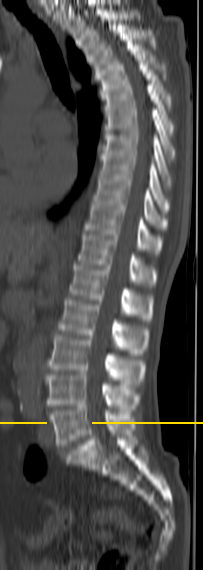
The yellow line on this side view shows where the following axial slice lies.
The slice is at L5.
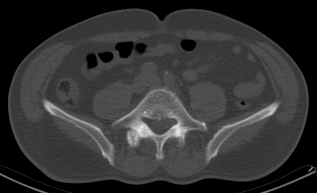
CT, axial slice, bone window.
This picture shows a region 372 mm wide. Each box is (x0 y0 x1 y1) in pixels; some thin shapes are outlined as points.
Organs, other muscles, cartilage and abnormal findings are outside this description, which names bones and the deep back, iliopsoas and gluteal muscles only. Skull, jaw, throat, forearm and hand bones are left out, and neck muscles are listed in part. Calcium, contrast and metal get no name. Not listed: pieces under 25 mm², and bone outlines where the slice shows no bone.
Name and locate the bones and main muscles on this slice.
Anatomy:
- L5 vertebra: outline 157,89 165,89 174,94 187,113 206,127 204,130 181,129 182,145 179,145 177,137 168,137 161,147 161,158 156,157 157,146 150,137 139,137 138,142 134,143 139,129 136,124 133,127 112,125 133,110 149,92
- Left ilium: outline 274,103 277,108 271,115 237,129 221,143 216,154 206,160 207,145 218,130
- Right ilium: outline 44,100 99,128 112,145 113,163 103,156 97,143 82,129 51,114 44,107
- Left deep back muscles: (166 145 202 174)
- Right deep back muscles: (116 141 154 174)
- Left gluteus medius: (222 126 259 151)
- Right gluteus medius: outline 57,120 81,130 93,141 95,148 91,150 63,133 55,125
- Left psoas: (189 83 223 119)
- Right psoas: (93 83 132 117)
- Right iliacus: (82 116 92 121)